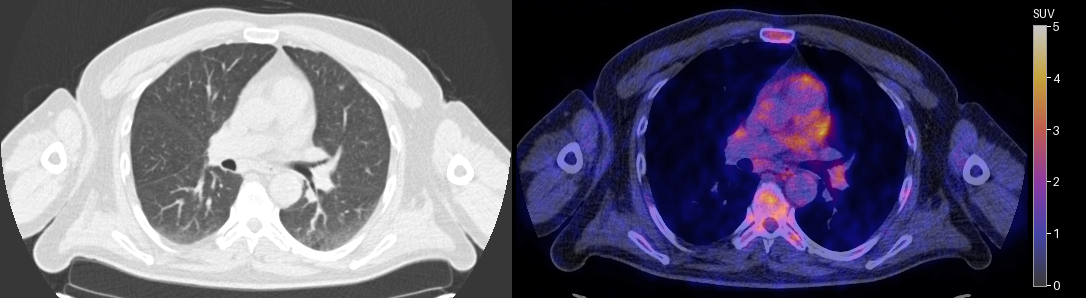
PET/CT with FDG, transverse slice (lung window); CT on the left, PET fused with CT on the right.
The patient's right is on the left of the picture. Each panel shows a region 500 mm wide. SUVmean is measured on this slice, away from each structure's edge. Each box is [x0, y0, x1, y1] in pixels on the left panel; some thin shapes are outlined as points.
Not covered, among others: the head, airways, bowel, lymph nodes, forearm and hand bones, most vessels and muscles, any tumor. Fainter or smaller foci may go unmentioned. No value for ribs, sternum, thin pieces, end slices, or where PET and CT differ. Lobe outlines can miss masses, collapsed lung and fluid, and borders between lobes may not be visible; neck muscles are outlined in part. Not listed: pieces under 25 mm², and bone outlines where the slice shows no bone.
The slice passes through the chest.
Left lower lobe, [280, 182, 379, 250], SUVmean 0.7. The right lower lobe is at [135, 165, 242, 244], SUVmean 0.6. The right middle lobe is at [131, 122, 193, 186], SUVmean 0.3. Left upper lobe, [283, 46, 390, 195], SUVmean 0.4. Right upper lobe [131, 43, 276, 167]: SUVmean 0.4. Right atrium: [241, 93, 247, 101]. Aorta [269, 173, 300, 206] and [243, 97, 276, 124]: SUVmean 1.5. Main pulmonary artery, [272, 77, 307, 126], SUVmean 1.7. The pulmonary artery is at [215, 134, 270, 156] and [318, 170, 330, 189], SUVmean 1.6. The left deep back muscles are at [257, 240, 291, 266], SUVmean 0.8. Right deep back muscles [206, 240, 247, 264]: SUVmean 0.7. Left humerus, [447, 154, 473, 184], SUVmean 0.9. The right humerus is at [41, 142, 66, 173], SUVmean 0.9. The left scapula is at outline 390,234 395,236 392,244 359,266 355,268 350,266 353,261 361,260 369,255. Right scapula at outline 113,231 124,235 140,252 150,256 152,262 147,263 126,249 114,238. Sternum at [244, 28, 278, 42]. Vertebrae (parts of two levels) outline 240,193 246,205 261,208 268,207 263,193 267,196 271,205 268,207 268,224 285,240 288,249 281,249 263,233 259,236 240,235 228,246 220,247 223,237 240,223 237,209 and [248, 239, 257, 252]: SUVmean 2.0. Right ribs: [132, 79, 150, 98] and [121, 117, 131, 135] and [121, 154, 128, 181] and outline 134,208 139,208 145,217 146,223 159,237 160,243 174,252 161,247 144,230 135,215 and [217, 209, 236, 242]. Left ribs at [363, 83, 387, 109] and [389, 127, 399, 150] and [381, 177, 394, 212] and outline 276,210 287,233 311,250 327,253 360,237 360,241 339,258 321,259 295,252 271,221.